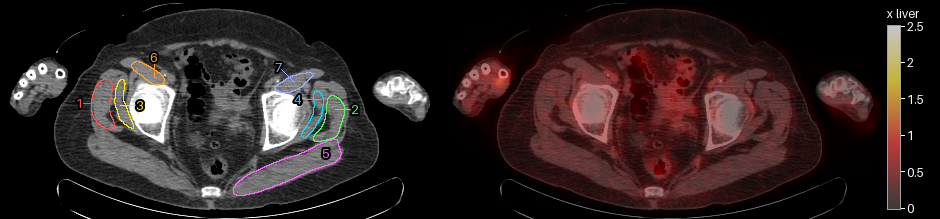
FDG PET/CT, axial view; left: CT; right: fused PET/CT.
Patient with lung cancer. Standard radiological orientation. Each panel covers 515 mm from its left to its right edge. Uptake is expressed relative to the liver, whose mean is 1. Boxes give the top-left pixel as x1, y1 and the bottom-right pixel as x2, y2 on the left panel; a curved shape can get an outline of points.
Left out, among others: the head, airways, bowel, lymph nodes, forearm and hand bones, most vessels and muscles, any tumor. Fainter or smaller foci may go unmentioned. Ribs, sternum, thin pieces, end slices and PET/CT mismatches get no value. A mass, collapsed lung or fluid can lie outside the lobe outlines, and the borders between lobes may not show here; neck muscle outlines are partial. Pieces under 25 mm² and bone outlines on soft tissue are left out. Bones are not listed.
The slice passes through the pelvis.
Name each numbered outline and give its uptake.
1: right gluteus medius, mean uptake 0.4 times the liver's
2: left gluteus medius, mean uptake 0.3 times the liver's
3: right gluteus minimus, mean uptake 0.4 times the liver's
4: left gluteus minimus
5: left gluteus maximus, mean uptake 0.3 times the liver's
6: right iliopsoas, mean uptake 0.4 times the liver's
7: left iliopsoas, mean uptake 0.3 times the liver's
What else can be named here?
Left external iliac or femoral artery: x1=273 y1=76 x2=280 y2=82
Right external iliac or femoral artery: x1=161 y1=70 x2=167 y2=76
Left external iliac or femoral vein: x1=264 y1=80 x2=272 y2=88
Right external iliac or femoral vein: x1=167 y1=74 x2=175 y2=83
Right gluteus maximus: outline 99,129 160,160 186,180 190,186 189,193 156,184 133,170 97,156 91,149 90,141; mean uptake 0.3 times the liver's